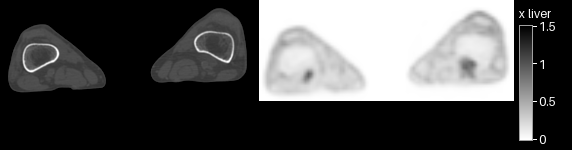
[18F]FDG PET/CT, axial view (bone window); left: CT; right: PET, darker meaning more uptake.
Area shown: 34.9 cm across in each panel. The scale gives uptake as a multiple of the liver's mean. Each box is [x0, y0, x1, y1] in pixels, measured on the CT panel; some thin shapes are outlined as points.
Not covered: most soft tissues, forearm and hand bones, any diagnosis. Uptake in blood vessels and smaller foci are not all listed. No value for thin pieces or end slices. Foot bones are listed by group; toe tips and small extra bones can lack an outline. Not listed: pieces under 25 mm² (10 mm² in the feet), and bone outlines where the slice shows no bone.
Thigh level.
On this slice:
Left femur: [193, 30, 234, 62]; mean uptake 0.1 times the liver's
Right femur: [22, 43, 59, 72]; mean uptake 0.1 times the liver's